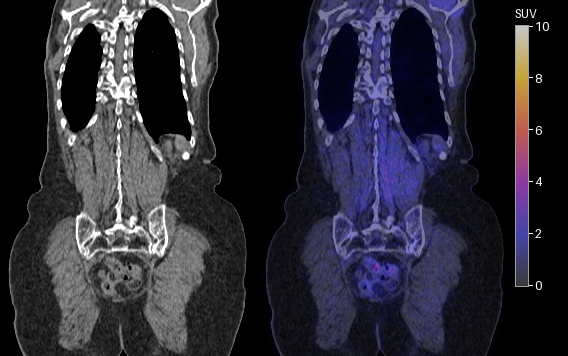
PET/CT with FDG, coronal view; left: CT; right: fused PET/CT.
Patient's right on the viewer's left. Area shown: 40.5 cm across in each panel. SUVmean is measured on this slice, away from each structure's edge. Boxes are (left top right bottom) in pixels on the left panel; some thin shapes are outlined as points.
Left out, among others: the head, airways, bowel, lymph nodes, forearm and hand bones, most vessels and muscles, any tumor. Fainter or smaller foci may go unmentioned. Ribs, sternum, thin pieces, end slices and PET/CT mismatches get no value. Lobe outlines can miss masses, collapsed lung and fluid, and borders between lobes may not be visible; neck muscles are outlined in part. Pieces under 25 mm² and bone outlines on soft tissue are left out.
The plane lies in the back part of the trunk.
Outlined structures:
- Left kidney: (163 139 175 162)
- Lower lobe of the left lung: (134 36 190 140); mean SUV 0.5
- Lower lobe of the right lung: (61 49 101 130); mean SUV 0.4
- Upper lobe of the left lung: (135 7 178 66); mean SUV 0.4
- Upper lobe of the right lung: (69 24 100 55); mean SUV 0.4
- Spleen: (174 135 188 151)
- Left paraspinal muscles: (122 109 162 214) and (127 0 138 8); mean SUV 1.8
- Right paraspinal muscles: (77 105 117 224) and (102 0 120 18); mean SUV 1.2
- Left gluteus maximus: (146 225 208 349); mean SUV 0.7
- Right gluteus maximus: (48 217 96 348); mean SUV 0.6
- Left gluteus medius: (166 208 180 239); mean SUV 0.7
- Left iliac bone: (148 204 166 256); mean SUV 1.2
- Right iliac bone: (75 212 94 254); mean SUV 1.0
- Sacrum: (87 223 151 258); mean SUV 0.9
- Left scapula: outline 200,0 209,1 207,5 194,12 188,22 193,34 195,47 193,60 195,85 193,85 191,81 191,66 194,49 193,39 187,23 188,13 185,10 175,10 172,4 192,11 199,5
- Right scapula: outline 86,2 90,2 90,3 89,4 89,5 87,7 87,8 83,8 82,9 82,10 77,10 76,11 76,12 74,12 73,13 72,16 71,16 70,17 70,27 69,28 69,31 68,32 67,35 65,37 65,42 64,43 64,44 64,43 63,42 63,41 64,40 64,37 66,35 66,34 67,34 68,33 68,30 69,29 69,24 68,23 68,22 66,20 64,20 64,19 62,16 62,11 73,11 74,10 74,9 79,9 80,8 80,7 81,7 82,6 85,6 86,5
- Vertebrae (parts of 16 levels): (122 0 125 3) and (140 0 143 5) and (119 6 126 14) and (102 9 106 14) and (113 9 137 23) and (102 21 117 33) and (124 22 131 31) and (108 34 114 44) and (125 37 126 46) and (109 49 112 57) and (123 51 126 59) and (104 62 112 80) and (123 64 126 72) and (101 77 129 98) and (101 96 107 102) and (125 96 133 104) and (115 99 122 113) and (130 114 134 119) and (116 118 121 128) and (118 133 119 141) and (116 146 119 160) and (116 161 119 177) and (118 178 120 192) and (115 193 121 209) and (115 210 120 220) and (126 217 131 224); mean SUV 1.2
- Right ribs: (79 9 98 21) and (94 21 103 27) and (71 30 79 38) and (101 32 108 42) and (103 43 108 53) and (64 47 70 57) and (101 60 105 66) and (59 64 64 74) and (98 77 102 87) and (57 81 60 89) and (96 92 102 100) and (56 101 60 108) and (89 114 97 125) and (60 118 65 128) and (68 135 73 145)
- Left ribs: outline 149,0 155,0 156,2 165,7 169,11 173,21 159,6 149,5 and (138 11 142 16) and (133 22 136 29) and (176 30 180 38) and (129 34 133 42) and (179 43 182 51) and (128 47 132 57) and (180 58 183 68) and (128 60 132 70) and (130 73 134 83) and (180 75 184 83) and (183 90 187 100) and (132 90 135 96) and (188 111 192 123) and (137 112 141 121) and (191 137 194 145) and (151 144 161 160) and (183 152 189 158)